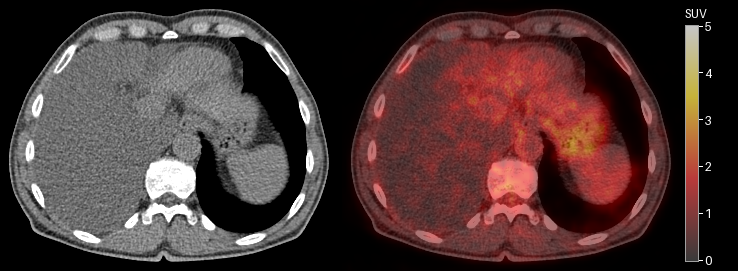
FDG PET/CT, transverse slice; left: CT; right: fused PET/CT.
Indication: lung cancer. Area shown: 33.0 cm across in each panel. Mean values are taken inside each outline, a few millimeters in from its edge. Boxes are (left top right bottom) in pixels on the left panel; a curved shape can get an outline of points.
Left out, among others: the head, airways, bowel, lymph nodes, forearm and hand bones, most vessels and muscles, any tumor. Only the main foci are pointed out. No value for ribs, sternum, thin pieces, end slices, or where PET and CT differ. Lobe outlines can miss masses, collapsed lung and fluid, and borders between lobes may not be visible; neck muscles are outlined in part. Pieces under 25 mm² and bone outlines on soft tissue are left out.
Lower chest and upper abdomen.
Outlined structures:
- Liver: outline 132,51 141,54 142,71 147,77 170,70 198,91 215,85 236,88 241,92 243,102 227,118 217,119 187,106 179,92 164,98 134,78 111,80 102,89 102,81 113,61; SUVmean 1.6
- Left lower lobe: outline 267,71 282,71 297,100 305,129 305,173 294,201 274,224 252,232 236,232 215,224 202,209 196,188 196,169 204,147 202,142 205,142 215,182 226,196 260,208 271,205 284,195 292,182 293,172 286,139 269,103 260,93 246,87 246,82; SUVmean 0.3, well below the liver
- Left upper lobe: (233 39 280 81); SUVmean 0.3, well below the liver
- Spleen: (227 145 288 202); SUVmean 1.5, similar to the liver
- Stomach: (206 103 257 155); SUVmean 2.4, above the liver
- Right ventricle: (181 51 223 76)
- Aorta: (172 131 200 159); SUVmean 1.4, similar to the liver
- Inferior vena cava: (135 94 165 119); SUVmean 1.5, similar to the liver
- Left deep back muscles: (172 217 225 250); SUVmean 0.9
- Right deep back muscles: (116 217 163 245); SUVmean 0.8
- Sternum: (164 31 176 37)
- Vertebra: (146 162 195 198) and (142 205 195 224); SUVmean 1.9
- Right ribs: (55 45 75 72) and (33 94 41 115) and (25 140 32 159) and (32 183 43 205) and (124 215 137 228) and (73 230 98 242)
- Left ribs: (267 46 288 73) and (299 100 308 122) and (306 149 312 170) and (289 193 305 218) and (202 217 215 230) and (236 233 265 244)